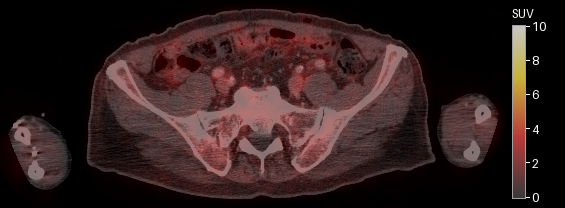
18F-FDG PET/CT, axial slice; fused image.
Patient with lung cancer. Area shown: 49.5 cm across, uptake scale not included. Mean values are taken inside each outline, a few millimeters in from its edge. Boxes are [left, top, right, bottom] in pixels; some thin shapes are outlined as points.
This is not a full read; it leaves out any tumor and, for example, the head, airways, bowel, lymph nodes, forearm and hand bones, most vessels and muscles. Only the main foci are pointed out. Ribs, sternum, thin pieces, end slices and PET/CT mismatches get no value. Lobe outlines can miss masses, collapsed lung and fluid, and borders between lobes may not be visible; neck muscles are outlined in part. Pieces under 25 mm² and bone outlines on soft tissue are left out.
Pelvic level.
[{"structure": "left iliac artery", "location": "[315, 59, 325, 69]"}, {"structure": "right iliac artery", "location": "[212, 68, 223, 76]"}, {"structure": "left iliac vein", "location": "[289, 76, 302, 93]"}, {"structure": "right iliac vein", "location": "[216, 77, 229, 93]"}, {"structure": "left paraspinal muscles", "location": "[267, 154, 292, 181]", "uptake": "mean SUV 0.9"}, {"structure": "right paraspinal muscles", "location": "[232, 154, 257, 181]", "uptake": "mean SUV 0.9"}, {"structure": "left gluteus maximus", "location": "[316, 134, 385, 176]", "uptake": "mean SUV 0.7"}, {"structure": "right gluteus maximus", "location": "[138, 140, 203, 179]", "uptake": "mean SUV 0.7"}, {"structure": "left gluteus medius", "location": "outline 403,70 411,77 411,92 403,115 397,121 358,136 345,146 338,146 338,139 350,122 374,105", "uptake": "mean SUV 0.7"}, {"structure": "right gluteus medius", "location": "outline 112,88 182,136 188,149 175,149 160,139 122,126 110,107 109,91", "uptake": "mean SUV 0.7"}, {"structure": "left iliopsoas muscle", "location": "[304, 59, 382, 107]", "uptake": "mean SUV 0.9"}, {"structure": "right iliopsoas muscle", "location": "[138, 74, 212, 113]", "uptake": "mean SUV 0.8"}, {"structure": "left iliac bone", "location": "outline 387,45 403,48 406,55 397,63 386,86 345,123 325,158 299,172 293,166 293,157 303,152 321,127 324,110 348,110 375,87 383,70", "uptake": "mean SUV 1.5"}, {"structure": "right iliac bone", "location": "outline 118,60 125,60 135,86 155,107 176,117 188,117 198,111 198,124 228,156 229,167 225,175 207,169 171,122 142,106 110,78 107,68", "uptake": "mean SUV 1.4"}, {"structure": "sacrum", "location": "[199, 88, 322, 147] and outline 276,137 280,140 282,149 267,153 263,157 262,167 261,159 255,153 246,152 239,147 239,140 246,139 255,150 265,151", "uptake": "mean SUV 1.4"}]